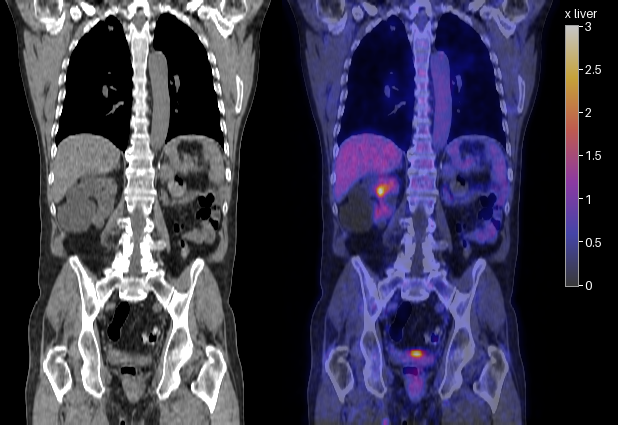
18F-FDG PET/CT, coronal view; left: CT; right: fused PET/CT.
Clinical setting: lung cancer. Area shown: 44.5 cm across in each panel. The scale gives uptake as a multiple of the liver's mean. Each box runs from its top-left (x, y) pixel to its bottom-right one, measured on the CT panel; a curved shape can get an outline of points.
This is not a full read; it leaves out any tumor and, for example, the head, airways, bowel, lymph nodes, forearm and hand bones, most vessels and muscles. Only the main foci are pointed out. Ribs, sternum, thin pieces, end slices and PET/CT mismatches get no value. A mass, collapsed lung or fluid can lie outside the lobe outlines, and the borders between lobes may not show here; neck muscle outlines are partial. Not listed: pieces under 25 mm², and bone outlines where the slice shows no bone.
The plane lies in the back part of the trunk.
Structures:
- Right adrenal gland: (113, 162) to (119, 168)
- Right kidney: (85, 178) to (117, 224); mean uptake 1.1 times the liver's
- Liver: (53, 134) to (119, 202); here 1.0 times the whole liver's mean
- Left lower lobe: (165, 53) to (222, 146) and (155, 47) to (158, 49); mean uptake 0.3 times the liver's
- Right lower lobe: (56, 53) to (131, 149); mean uptake 0.3 times the liver's
- Left upper lobe: (154, 12) to (207, 61); mean uptake 0.3 times the liver's
- Right upper lobe: (69, 16) to (128, 68); mean uptake 0.2 times the liver's
- Pancreas: (162, 166) to (175, 177) and (190, 166) to (197, 171)
- Spleen: (203, 141) to (224, 183) and (165, 134) to (195, 174); mean uptake 0.8 times the liver's
- Aorta: (149, 50) to (169, 149); mean uptake 0.7 times the liver's
- Left deep back muscles: (149, 0) to (156, 2)
- Right deep back muscles: (121, 0) to (129, 2)
- Left gluteus medius: (196, 269) to (221, 346); mean uptake 0.3 times the liver's
- Right gluteus medius: (47, 262) to (76, 349); mean uptake 0.3 times the liver's
- Left gluteus minimus: (188, 303) to (202, 343)
- Right gluteus minimus: (75, 309) to (79, 324)
- Left psoas: (155, 203) to (167, 240)
- Left iliacus: (176, 272) to (188, 290)
- Right psoas: (112, 200) to (122, 221) and (108, 225) to (112, 230)
- Left ilium, acetabulum and ischium: outline (196, 259) (202, 259) (203, 265) (187, 309) (187, 327) (192, 344) (191, 352) (178, 369) (178, 386) (175, 387) (175, 390) (171, 390) (165, 399) (159, 399) (156, 391) (162, 377) (165, 350) (173, 330) (173, 319) (167, 306) (172, 299) (173, 291) (176, 291) (177, 294) (186, 294) (189, 290) (191, 269); mean uptake 0.4 times the liver's
- Right ilium and ischium: (69, 256) to (104, 396); mean uptake 0.5 times the liver's
- Sacrum: (96, 266) to (172, 305); mean uptake 0.5 times the liver's
- Left clavicle: (187, 0) to (201, 8)
- Right clavicle: (82, 3) to (94, 15)
- Left femur: (192, 347) to (225, 415); mean uptake 0.3 times the liver's
- Right femur: (43, 347) to (71, 402); mean uptake 0.2 times the liver's
- Left humerus: (219, 0) to (246, 24); mean uptake 0.2 times the liver's
- Right humerus: (34, 0) to (62, 24); mean uptake 0.2 times the liver's
- Left scapula: (198, 6) to (234, 36) and (236, 78) to (242, 111); mean uptake 0.4 times the liver's
- Right scapula: (45, 12) to (65, 33) and (70, 6) to (80, 21); mean uptake 0.4 times the liver's
- Vertebrae (parts of 17 levels): (127, 0) to (148, 8) and (144, 3) to (160, 15) and (119, 6) to (134, 18) and (129, 22) to (149, 36) and (131, 37) to (148, 52) and (132, 53) to (147, 65) and (132, 66) to (145, 80) and (133, 81) to (145, 93) and (134, 94) to (145, 108) and (132, 109) to (146, 121) and (132, 122) to (148, 136) and (130, 141) to (150, 155) and (127, 159) to (153, 171) and (125, 172) to (155, 193) and (125, 197) to (153, 215) and (118, 219) to (131, 243) and (146, 219) to (153, 230) and (119, 234) to (132, 261) and (140, 234) to (164, 258) and (113, 253) to (128, 268) and (141, 253) to (162, 268); mean uptake 0.7 times the liver's
- Right ribs: (106, 6) to (117, 15) and (84, 19) to (97, 33) and (124, 25) to (128, 30) and (69, 41) to (76, 49) and (62, 59) to (68, 68) and (59, 75) to (64, 83) and (59, 91) to (64, 99) and (56, 106) to (61, 118) and (51, 125) to (57, 136) and (51, 144) to (55, 158) and (48, 172) to (52, 183) and (50, 203) to (55, 215)
- Left ribs: outline (162, 6) (169, 6) (170, 9) (175, 9) (176, 12) (180, 12) (181, 16) (185, 16) (185, 18) (188, 19) (189, 24) (187, 24) (186, 21) (181, 21) (180, 18) (176, 18) (175, 15) (171, 15) (170, 11) (161, 11) and (150, 22) to (154, 30) and (199, 37) to (207, 46) and (150, 37) to (151, 43) and (208, 53) to (215, 65) and (212, 69) to (218, 77) and (214, 84) to (220, 93) and (218, 103) to (224, 115) and (221, 122) to (225, 133) and (225, 144) to (228, 155) and (226, 169) to (230, 180) and (223, 203) to (227, 215)
On PET there is increased uptake at (95, 187) to (104, 196), in or next to the right kidney (peak above 3 times the liver's mean, the top of the scale).
Further areas of uptake in the abdomen or pelvis: (129, 350) to (139, 355); peak above 3 times the liver's mean, the top of the scale.